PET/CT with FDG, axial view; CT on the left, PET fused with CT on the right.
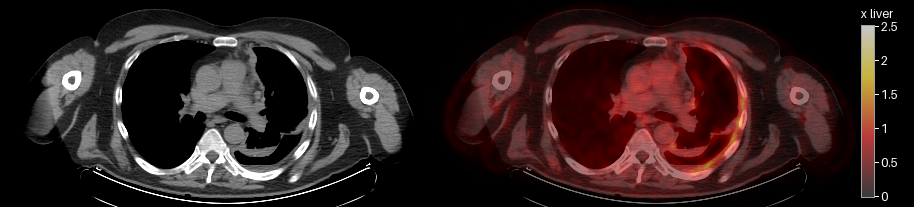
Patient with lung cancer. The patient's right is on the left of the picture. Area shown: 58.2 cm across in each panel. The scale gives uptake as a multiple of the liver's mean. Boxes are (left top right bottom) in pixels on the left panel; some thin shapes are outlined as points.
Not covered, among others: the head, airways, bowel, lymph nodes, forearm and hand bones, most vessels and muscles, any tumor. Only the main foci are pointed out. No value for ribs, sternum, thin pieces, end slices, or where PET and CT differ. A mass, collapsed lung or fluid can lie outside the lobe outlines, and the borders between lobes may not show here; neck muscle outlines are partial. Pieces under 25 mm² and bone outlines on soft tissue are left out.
Chest.
Left lower lobe (235 124 292 164): mean uptake 0.4 times the liver's. The right lower lobe is at (137 119 204 167), mean uptake 0.4 times the liver's. Left upper lobe, (253 48 307 133) and (284 133 301 146), mean uptake 0.3 times the liver's. Right upper lobe, (122 41 213 149), mean uptake 0.3 times the liver's. Aorta (195 65 220 90) and (224 123 244 143): mean uptake 0.7 times the liver's. The pulmonary artery is at (191 63 244 111) and (238 99 260 124), mean uptake 0.7 times the liver's. The left deep back muscles are at (213 168 240 184), mean uptake 0.5 times the liver's. Right deep back muscles, (183 167 206 181), mean uptake 0.5 times the liver's. Left humerus (360 87 378 104): mean uptake 0.4 times the liver's. The right humerus is at (62 71 80 89), mean uptake 0.3 times the liver's. The left scapula is at (291 176 296 181). The sternum is at (213 37 236 45). Vertebrae (parts of two levels): (200 130 225 151) and outline 202,149 208,149 204,154 208,162 203,162 187,173 187,168 201,155 and (216 151 224 163) and (225 165 236 175) and (207 167 213 181). Right ribs: (125 52 138 68) and (116 87 121 104) and (118 121 127 138) and outline 196,147 199,149 197,157 184,170 176,172 151,173 136,161 136,158 139,158 160,171 168,171 186,161. Left ribs: (284 52 297 65) and (308 78 316 97) and (309 110 316 129) and (294 141 308 158) and outline 227,150 230,156 248,171 266,173 280,170 280,172 268,179 246,177 228,162 225,156.